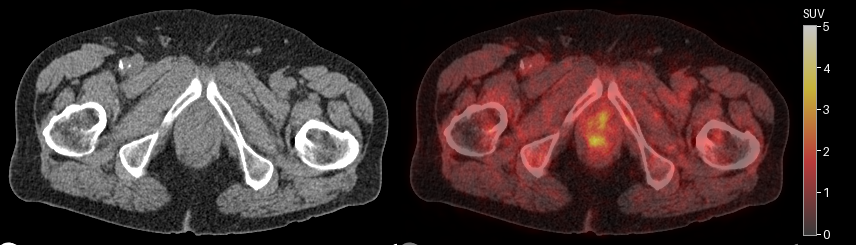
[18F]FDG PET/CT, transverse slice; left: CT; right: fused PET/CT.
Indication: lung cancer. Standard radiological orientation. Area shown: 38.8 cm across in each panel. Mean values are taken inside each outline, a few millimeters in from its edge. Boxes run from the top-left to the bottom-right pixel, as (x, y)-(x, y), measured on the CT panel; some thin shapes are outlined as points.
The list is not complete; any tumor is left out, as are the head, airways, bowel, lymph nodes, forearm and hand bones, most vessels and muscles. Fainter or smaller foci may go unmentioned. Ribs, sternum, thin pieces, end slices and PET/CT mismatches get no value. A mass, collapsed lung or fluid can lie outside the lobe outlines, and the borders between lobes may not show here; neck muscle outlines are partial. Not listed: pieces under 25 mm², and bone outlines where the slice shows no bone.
Pelvic level.
[{"structure": "right femoral artery", "location": "(119, 59)-(129, 67)"}, {"structure": "right femoral vein", "location": "(133, 59)-(140, 64)"}, {"structure": "left gluteus maximus", "location": "(221, 177)-(350, 216)", "uptake": "SUVmean 0.6"}, {"structure": "right gluteus maximus", "location": "(45, 160)-(166, 209)", "uptake": "SUVmean 0.7"}, {"structure": "left iliopsoas", "location": "(296, 100)-(318, 121)", "uptake": "SUVmean 1.1"}, {"structure": "right iliopsoas", "location": "(85, 71)-(115, 101)", "uptake": "SUVmean 1.0"}, {"structure": "left ischium and pubic bone", "location": "outline (210, 79) (215, 80) (244, 142) (254, 153) (272, 163) (270, 178) (258, 189) (247, 183) (241, 154) (208, 99)", "uptake": "SUVmean 1.2"}, {"structure": "right ischium", "location": "(119, 131)-(158, 176)", "uptake": "SUVmean 1.5"}, {"structure": "right pubic bone", "location": "outline (194, 77) (200, 82) (200, 95) (187, 104) (170, 124) (162, 126) (168, 111)", "uptake": "SUVmean 1.6"}, {"structure": "left femur", "location": "(294, 120)-(357, 169)", "uptake": "SUVmean 1.0"}, {"structure": "right femur", "location": "(43, 101)-(106, 156)", "uptake": "SUVmean 0.9"}]